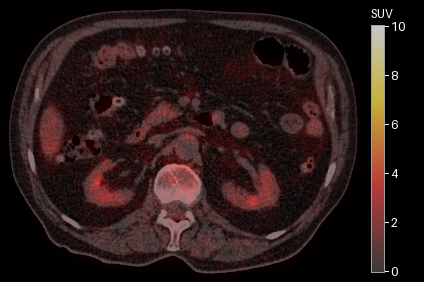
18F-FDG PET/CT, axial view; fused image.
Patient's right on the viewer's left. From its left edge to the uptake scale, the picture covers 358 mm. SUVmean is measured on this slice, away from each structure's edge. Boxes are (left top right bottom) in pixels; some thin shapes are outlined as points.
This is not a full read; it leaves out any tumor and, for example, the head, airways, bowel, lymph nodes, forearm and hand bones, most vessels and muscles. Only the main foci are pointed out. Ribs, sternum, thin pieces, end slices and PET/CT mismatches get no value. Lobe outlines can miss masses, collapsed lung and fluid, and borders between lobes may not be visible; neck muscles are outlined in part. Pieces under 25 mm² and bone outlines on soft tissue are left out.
The slice passes through the abdomen.
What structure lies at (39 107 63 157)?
Liver, mean SUV 1.7.
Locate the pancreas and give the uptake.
At (144 102 179 124); mean SUV 1.6, similar to the liver.
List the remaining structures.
Right kidney: (83 159 132 206); mean SUV 2.2, above the liver
Aorta: (175 133 199 160); mean SUV 0.9, below the liver
Left paraspinal muscles: (183 224 255 258); mean SUV 0.7
Vertebrae (parts of two levels): (155 164 200 203) and (156 210 165 224) and (186 211 194 222) and (163 219 189 250); mean SUV 1.8
Right psoas muscle: (146 190 152 207)
IVC: (149 134 162 143)
Right ribs: (29 148 34 170) and (61 215 78 227)
Left kidney: (221 164 279 209); mean SUV 2.1, above the liver
Right paraspinal muscles: (93 225 166 250); mean SUV 0.7
Left ribs: (326 162 334 184) and (267 230 285 238)